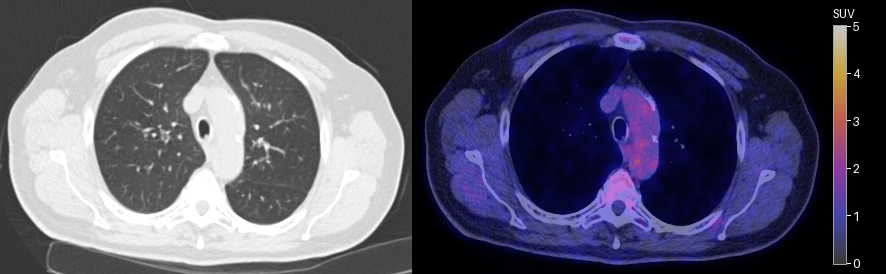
PET/CT with FDG, axial slice (lung window); CT on the left, PET fused with CT on the right.
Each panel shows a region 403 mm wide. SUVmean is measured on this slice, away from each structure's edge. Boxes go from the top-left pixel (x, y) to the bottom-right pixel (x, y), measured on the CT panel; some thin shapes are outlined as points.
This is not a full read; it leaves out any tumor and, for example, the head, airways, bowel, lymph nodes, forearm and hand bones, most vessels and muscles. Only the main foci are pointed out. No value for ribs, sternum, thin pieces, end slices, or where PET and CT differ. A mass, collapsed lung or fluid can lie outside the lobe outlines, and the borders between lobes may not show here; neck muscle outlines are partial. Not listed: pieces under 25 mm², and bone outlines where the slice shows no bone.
Thoracic level.
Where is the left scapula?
Outline (347, 170) (357, 171) (358, 175) (343, 186) (336, 202) (313, 222) (309, 228) (308, 237) (303, 238) (313, 218) (322, 213) (335, 199).
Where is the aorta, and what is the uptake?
At (208, 88) to (244, 179); SUVmean about 1.7.
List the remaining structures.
Vertebrae (parts of two levels): (189, 169) to (219, 199) and outline (192, 195) (199, 198) (194, 203) (194, 210) (200, 217) (211, 208) (208, 200) (213, 200) (214, 208) (233, 223) (233, 230) (214, 220) (200, 225) (185, 219) (168, 227) (166, 221) (188, 208) and (197, 235) to (202, 248); SUVmean about 1.6
Right upper lobe: (94, 48) to (208, 213); SUVmean about 0.4
Left deep back muscles: (206, 226) to (237, 244); SUVmean about 0.7
Sternum: (195, 33) to (226, 49)
Left upper lobe: (214, 52) to (319, 190); SUVmean about 0.4
Left lower lobe: (225, 180) to (308, 224); SUVmean about 0.4
Left ribs: (275, 58) to (307, 85) and (320, 120) to (328, 162) and outline (222, 197) (233, 213) (251, 225) (276, 225) (300, 212) (304, 211) (304, 214) (279, 233) (242, 231) (220, 209)
Right deep back muscles: (163, 223) to (194, 242); SUVmean about 0.7
Right scapula: outline (55, 150) (64, 153) (70, 182) (96, 209) (107, 227) (94, 222) (93, 209) (69, 185) (64, 167) (49, 154)
Right ribs: (106, 46) to (145, 80) and (84, 111) to (93, 145) and outline (184, 190) (187, 195) (185, 204) (162, 225) (123, 219) (101, 196) (105, 195) (126, 211) (151, 215) (171, 207)